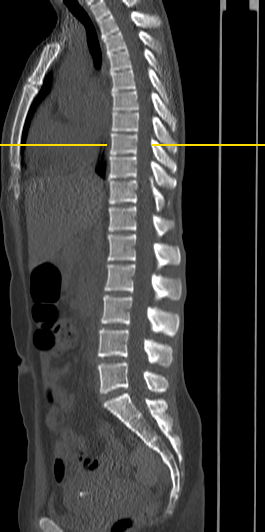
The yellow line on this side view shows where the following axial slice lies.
The line crosses the T9 vertebral body.
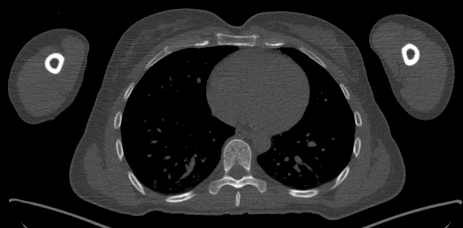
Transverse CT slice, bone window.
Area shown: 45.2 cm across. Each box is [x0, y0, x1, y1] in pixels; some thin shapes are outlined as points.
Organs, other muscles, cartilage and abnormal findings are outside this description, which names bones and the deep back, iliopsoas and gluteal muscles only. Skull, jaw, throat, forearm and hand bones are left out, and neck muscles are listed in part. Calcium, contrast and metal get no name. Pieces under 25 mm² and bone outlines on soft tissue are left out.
[{"structure": "part of T8", "location": "[235, 193, 239, 206]"}, {"structure": "T9 vertebra", "location": "[223, 139, 251, 171] and [209, 176, 265, 194]"}, {"structure": "left 4th rib", "location": "[300, 47, 324, 66]"}, {"structure": "left 5th rib", "location": "[340, 84, 348, 98]"}, {"structure": "left 6th rib", "location": "[354, 111, 360, 124]"}, {"structure": "left 7th rib", "location": "[354, 138, 360, 155]"}, {"structure": "left 8th rib", "location": "[332, 165, 348, 187]"}, {"structure": "left 9th rib", "location": "[291, 188, 319, 197]"}, {"structure": "right 4th rib", "location": "[146, 47, 170, 67]"}, {"structure": "right 5th rib", "location": "[124, 82, 133, 98]"}, {"structure": "right 6th rib", "location": "[114, 111, 120, 127]"}, {"structure": "right 7th rib", "location": "[115, 139, 122, 160]"}, {"structure": "right 8th rib", "location": "[127, 172, 143, 194]"}, {"structure": "right 9th rib", "location": "[164, 191, 195, 202]"}, {"structure": "sternum", "location": "[217, 33, 255, 45]"}, {"structure": "left humerus", "location": "[401, 43, 419, 66]"}, {"structure": "right humerus", "location": "[44, 52, 64, 74]"}, {"structure": "left deep back muscles", "location": "[243, 187, 283, 206]"}, {"structure": "right deep back muscles", "location": "[195, 187, 233, 206]"}]